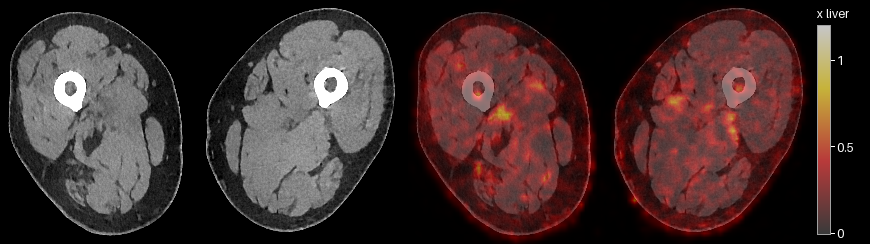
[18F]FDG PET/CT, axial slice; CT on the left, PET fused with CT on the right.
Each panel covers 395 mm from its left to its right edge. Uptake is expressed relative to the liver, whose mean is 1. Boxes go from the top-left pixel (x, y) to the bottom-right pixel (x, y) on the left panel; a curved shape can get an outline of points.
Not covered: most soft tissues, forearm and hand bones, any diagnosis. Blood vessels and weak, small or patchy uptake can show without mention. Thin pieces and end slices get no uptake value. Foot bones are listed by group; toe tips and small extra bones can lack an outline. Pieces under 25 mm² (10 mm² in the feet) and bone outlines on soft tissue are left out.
Thighs.
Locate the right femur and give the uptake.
At (53, 70) to (86, 110); mean uptake 0.2 times the liver's.
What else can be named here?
Left femur: (314, 67) to (348, 107); mean uptake 0.2 times the liver's